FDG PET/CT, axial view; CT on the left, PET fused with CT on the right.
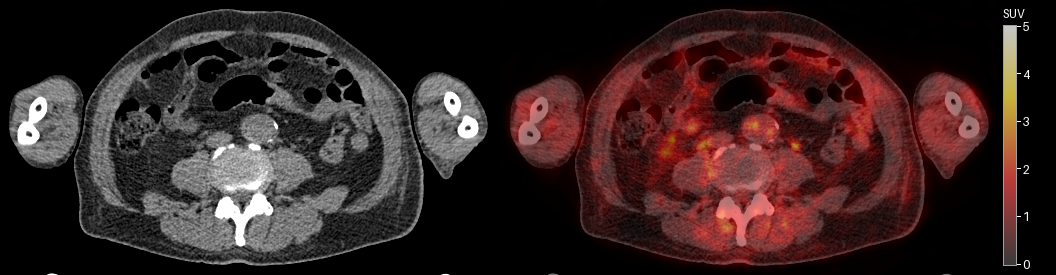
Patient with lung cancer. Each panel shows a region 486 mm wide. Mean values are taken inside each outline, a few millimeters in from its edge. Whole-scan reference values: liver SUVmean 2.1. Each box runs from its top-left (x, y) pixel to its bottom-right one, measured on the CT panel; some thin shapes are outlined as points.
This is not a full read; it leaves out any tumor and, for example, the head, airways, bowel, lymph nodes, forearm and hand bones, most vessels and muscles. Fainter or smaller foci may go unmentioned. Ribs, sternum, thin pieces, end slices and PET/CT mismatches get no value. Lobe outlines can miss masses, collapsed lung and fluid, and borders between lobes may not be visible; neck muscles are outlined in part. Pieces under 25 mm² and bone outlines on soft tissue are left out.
Abdominal level.
The aorta is at (241, 113) to (275, 142), SUVmean 1.7, below the liver. The inferior vena cava is at (206, 130) to (231, 146), SUVmean 1.2, below the liver. The left deep back muscles are at (249, 204) to (317, 249), SUVmean 1.4. Right deep back muscles (162, 212) to (232, 248): SUVmean 1.2. Left psoas (272, 149) to (309, 189): SUVmean 1.1. Right psoas (172, 152) to (208, 194): SUVmean 1.1. Vertebrae (parts of two levels), (238, 180) to (263, 188) and (252, 192) to (272, 214) and (215, 197) to (231, 217) and outline (230, 203) (237, 207) (239, 215) (244, 214) (250, 203) (257, 204) (262, 210) (262, 213) (253, 214) (246, 220) (243, 226) (243, 245) (238, 245) (235, 239) (235, 220) (224, 216) (224, 209), SUVmean 1.6.